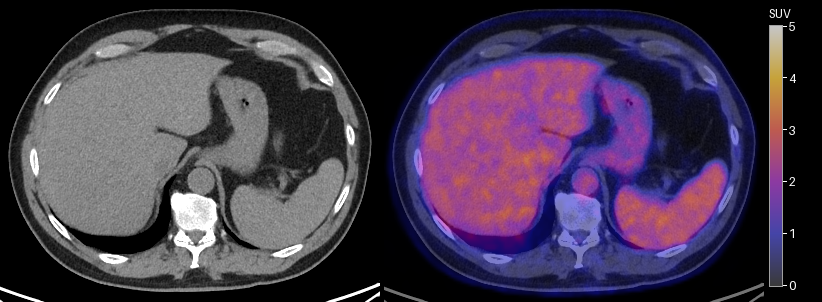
18F-FDG PET/CT, transverse slice; CT on the left, PET fused with CT on the right.
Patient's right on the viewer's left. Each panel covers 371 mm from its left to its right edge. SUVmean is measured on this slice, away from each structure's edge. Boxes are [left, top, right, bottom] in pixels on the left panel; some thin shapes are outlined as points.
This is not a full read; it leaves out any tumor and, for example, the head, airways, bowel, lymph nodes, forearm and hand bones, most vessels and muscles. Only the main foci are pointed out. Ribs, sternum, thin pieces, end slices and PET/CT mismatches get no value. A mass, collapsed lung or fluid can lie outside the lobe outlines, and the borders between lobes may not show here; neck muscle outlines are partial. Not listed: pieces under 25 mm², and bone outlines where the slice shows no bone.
Level of the lung bases and upper abdomen.
| Structure | Location | Uptake |
|---|---|---|
| liver | [39, 52, 230, 234] | SUVmean about 2.4 |
| left lower lobe | [226, 229, 250, 246] | - |
| right lower lobe | outline 169,180 170,216 167,226 164,234 148,248 135,252 109,252 86,245 72,232 117,238 145,232 159,216 | SUVmean about 1.2 |
| spleen | [231, 158, 342, 248] | SUVmean about 2.5 |
| stomach | [200, 78, 268, 176] | SUVmean about 1.7 |
| aorta | [188, 167, 215, 192] | SUVmean about 2.0 |
| inferior vena cava | [156, 158, 171, 172] | - |
| portal and splenic vein | [273, 177, 284, 197] | - |
| left deep back muscles | [200, 249, 266, 274] | SUVmean about 0.6 |
| right deep back muscles | [130, 249, 189, 274] | SUVmean about 0.6 |
| vertebrae (parts of two levels) | [172, 194, 216, 241] and [175, 232, 188, 240] and [174, 241, 212, 267] | - |
| right ribs | [44, 84, 58, 104] and [31, 150, 37, 176] and [50, 217, 69, 239] and [99, 254, 127, 263] | - |
| left ribs | [322, 75, 332, 85] and [347, 126, 353, 145] and [334, 188, 347, 212] and [272, 244, 301, 257] | - |